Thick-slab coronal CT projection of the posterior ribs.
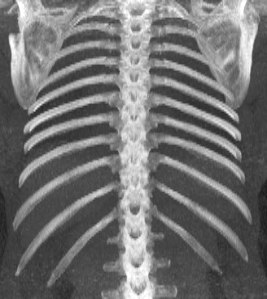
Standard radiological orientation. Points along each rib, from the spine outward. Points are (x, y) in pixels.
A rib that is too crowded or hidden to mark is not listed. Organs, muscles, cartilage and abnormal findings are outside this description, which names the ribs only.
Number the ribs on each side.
Right 1st rib: (107, 3)
Right 2nd rib: (107, 13) (84, 14)
Right 3rd rib: (107, 27) (86, 26) (66, 36)
Right 4th rib: (106, 44) (85, 45) (64, 51)
Right 5th rib: (106, 61) (85, 63) (63, 72)
Right 6th rib: (105, 78) (84, 81) (63, 89)
Right 7th rib: (104, 97) (83, 102) (62, 109)
Right 8th rib: (104, 117) (83, 121) (62, 127)
Right 9th rib: (104, 139) (84, 144) (63, 150)
Right 10th rib: (105, 160) (84, 169) (64, 179)
Right 11th rib: (105, 189) (85, 199) (64, 215)
Right 12th rib: (106, 220) (85, 238) (65, 261)
Left 1st rib: (165, 4) (185, 11)
Left 2nd rib: (165, 14)
Left 3rd rib: (165, 29) (186, 31)
Left 4th rib: (165, 47) (185, 51) (205, 61)
Left 5th rib: (164, 63) (184, 69) (205, 79)
Left 6th rib: (163, 80) (184, 88) (204, 97)
Left 7th rib: (163, 100) (183, 107) (204, 115)
Left 8th rib: (162, 118) (183, 125) (204, 134)
Left 9th rib: (163, 138) (183, 144) (205, 153)
Left 10th rib: (163, 159) (184, 168) (205, 181)
Left 11th rib: (164, 188) (185, 201) (205, 215)
Left 12th rib: (164, 219) (185, 235) (207, 257)